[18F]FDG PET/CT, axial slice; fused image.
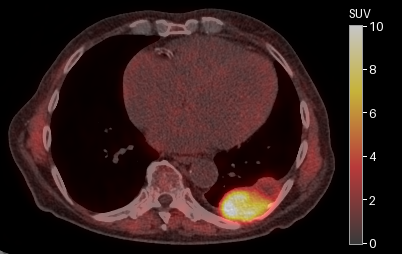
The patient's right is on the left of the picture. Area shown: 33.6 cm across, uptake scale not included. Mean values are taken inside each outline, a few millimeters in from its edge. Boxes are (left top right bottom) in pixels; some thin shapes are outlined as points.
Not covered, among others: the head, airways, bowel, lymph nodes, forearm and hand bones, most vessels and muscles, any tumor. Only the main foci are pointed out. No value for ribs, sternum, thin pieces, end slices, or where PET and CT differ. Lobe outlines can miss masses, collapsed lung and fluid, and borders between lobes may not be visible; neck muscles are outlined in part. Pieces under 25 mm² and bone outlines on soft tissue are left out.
Thoracic level.
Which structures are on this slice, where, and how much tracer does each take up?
| Structure | Location | Uptake |
|---|---|---|
| left lower lobe | outline 284,116 300,116 301,122 300,140 288,169 280,176 263,170 231,184 226,185 224,181 212,204 207,198 220,188 214,185 219,177 225,177 223,173 220,175 214,158 234,150 239,155 241,147 268,120 | SUVmean 0.5 |
| right lower lobe | (51 99 156 212) | SUVmean 0.3 |
| right middle lobe | (59 36 156 112) | SUVmean 0.2 |
| left upper lobe | (270 63 300 119) | - |
| myocardium | outline 244,54 263,57 275,71 278,82 275,104 266,121 252,135 232,146 220,146 217,137 243,130 264,106 268,93 264,71 255,62 244,62 210,86 194,90 187,99 185,93 199,77 219,63 | SUVmean 1.3 |
| left atrium | (150 108 215 150) | SUVmean 1.2 |
| right atrium | (124 51 183 126) | SUVmean 1.2 |
| left ventricle | (188 62 267 138) | SUVmean 1.2 |
| right ventricle | (165 36 247 92) | SUVmean 1.1 |
| aorta | (190 159 218 187) | SUVmean 1.0 |
| left deep back muscles | (170 213 212 233) | SUVmean 1.7 |
| right deep back muscles | (127 213 159 230) | SUVmean 1.7 |
| sternum | (161 21 192 35) | - |
| vertebrae (parts of two levels) | outline 162,160 181,174 181,201 195,213 195,221 183,210 170,206 173,196 169,193 156,197 159,206 151,206 135,218 131,216 150,198 147,170 and (159 211 169 221) | SUVmean 1.5 |
| right ribs | (63 50 82 73) and (48 91 58 112) and (43 127 50 150) and (53 167 72 204) and outline 144,188 146,197 129,215 110,221 94,216 125,207 | - |
| left ribs | (268 45 292 76) and (301 102 309 127) and (295 142 306 167) and (258 180 292 218) and outline 186,188 205,210 238,226 222,227 200,218 183,196 | - |
An area of increased uptake lies in the chest, left of the midline, next to a left rib and the left lower lobe, covering (217 185 280 224); peak above SUV 10, the top of the scale. Focal uptake in the chest, left of the midline, at (261 178 271 182): peak SUV 2.8 in this picture.